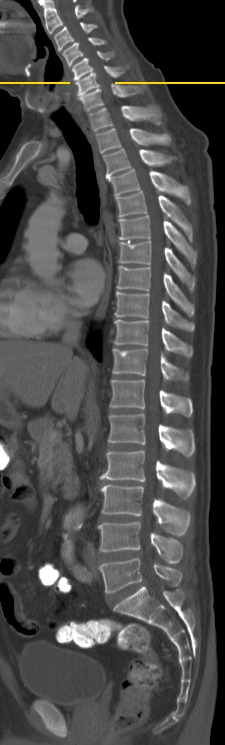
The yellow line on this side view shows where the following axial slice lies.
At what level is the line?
The slice is at C6.
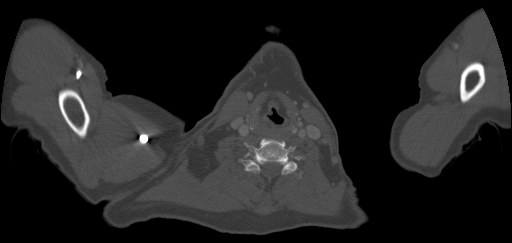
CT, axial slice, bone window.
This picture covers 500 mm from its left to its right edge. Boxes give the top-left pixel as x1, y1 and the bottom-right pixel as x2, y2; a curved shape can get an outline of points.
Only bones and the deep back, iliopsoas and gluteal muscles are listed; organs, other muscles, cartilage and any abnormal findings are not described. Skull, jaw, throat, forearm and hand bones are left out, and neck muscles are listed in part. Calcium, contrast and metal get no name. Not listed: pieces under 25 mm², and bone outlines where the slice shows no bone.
C6 at x1=244 y1=140 x2=296 y2=163 and x1=281 y1=167 x2=294 y2=174 and x1=246 y1=169 x2=257 y2=172 and x1=295 y1=155 x2=302 y2=159. Part of C7: x1=238 y1=158 x2=259 y2=171 and x1=284 y1=161 x2=296 y2=168. Left humerus: x1=459 y1=61 x2=485 y2=103. Right humerus at x1=58 y1=88 x2=90 y2=138. Left paraspinal muscles (part) at x1=274 y1=178 x2=299 y2=203. The right paraspinal muscles (part) are at x1=231 y1=175 x2=259 y2=202.